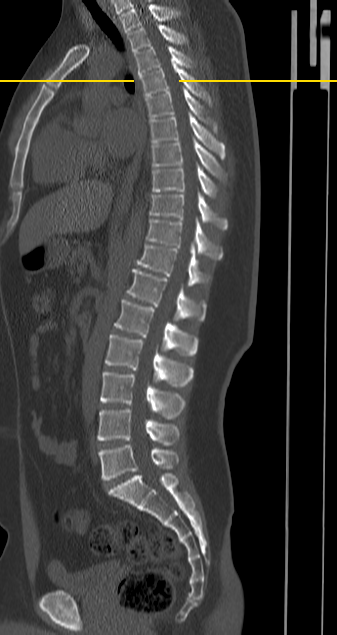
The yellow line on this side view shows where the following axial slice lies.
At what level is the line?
The line crosses the T4 vertebral body.
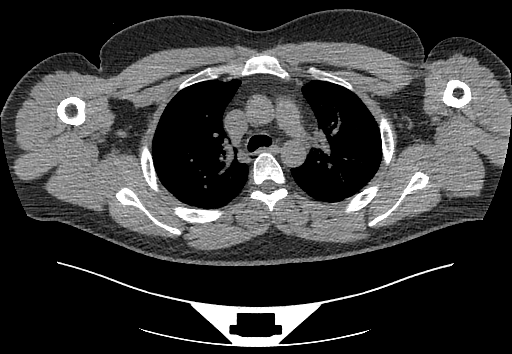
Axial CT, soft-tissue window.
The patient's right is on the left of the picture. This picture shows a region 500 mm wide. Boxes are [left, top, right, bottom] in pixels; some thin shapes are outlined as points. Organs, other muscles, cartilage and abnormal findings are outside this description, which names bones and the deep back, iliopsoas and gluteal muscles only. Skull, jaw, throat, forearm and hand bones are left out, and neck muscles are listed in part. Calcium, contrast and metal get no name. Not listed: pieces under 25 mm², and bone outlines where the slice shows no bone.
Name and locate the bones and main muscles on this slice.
| Structure | Location |
|---|---|
| T4 vertebra | [254, 153, 283, 184] and [251, 190, 287, 209] |
| left 2nd rib | [317, 73, 351, 88] |
| left 3rd rib | [381, 120, 393, 162] |
| left 4th rib | [346, 188, 376, 212] |
| right 2nd rib | [180, 73, 203, 88] |
| right 3rd rib | [141, 149, 157, 190] |
| right 4th rib | [177, 210, 222, 221] |
| sternum | [242, 55, 285, 77] |
| left humerus | [443, 80, 471, 107] |
| right humerus | [57, 97, 84, 124] |
| left scapula | outline 417,172 427,177 426,184 407,193 385,217 370,224 397,202 |
| right scapula | outline 123,188 130,189 156,220 176,228 179,232 173,233 158,225 138,207 120,202 117,193 |
| left deep back muscles | [275, 199, 307, 225] |
| right deep back muscles | [235, 202, 267, 227] |